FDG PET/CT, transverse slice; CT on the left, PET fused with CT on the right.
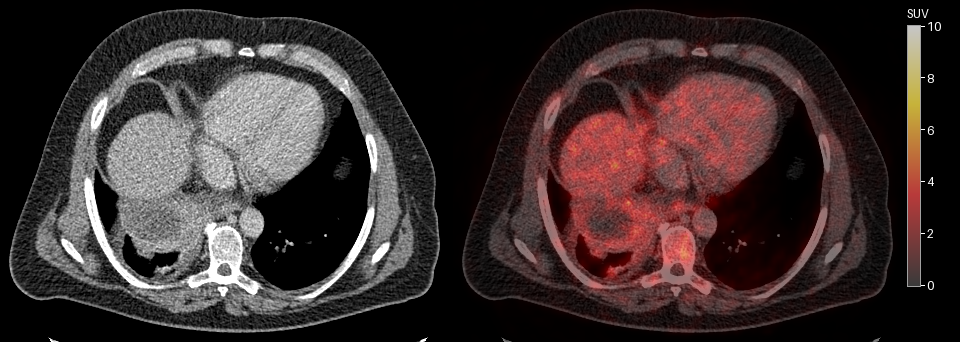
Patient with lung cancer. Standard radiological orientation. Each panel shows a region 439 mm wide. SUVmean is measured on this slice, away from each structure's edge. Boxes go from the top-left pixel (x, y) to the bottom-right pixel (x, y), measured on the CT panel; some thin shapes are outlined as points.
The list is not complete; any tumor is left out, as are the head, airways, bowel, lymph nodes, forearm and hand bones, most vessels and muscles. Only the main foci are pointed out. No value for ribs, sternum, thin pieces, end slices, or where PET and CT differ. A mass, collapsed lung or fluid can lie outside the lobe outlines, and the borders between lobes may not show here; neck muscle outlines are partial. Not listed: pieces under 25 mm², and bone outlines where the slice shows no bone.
Chest.
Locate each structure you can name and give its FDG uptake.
Left lower lobe (251, 146) to (369, 288): SUVmean 0.5. The right lower lobe is at (133, 265) to (150, 275). Right middle lobe: (97, 189) to (112, 224). Left upper lobe (317, 102) to (364, 161): SUVmean 0.1. The myocardium is at (242, 85) to (324, 185), SUVmean 1.7. Right atrium, (196, 134) to (235, 179), SUVmean 2.1. Left ventricle (257, 95) to (312, 170): SUVmean 2.1. Right ventricle (202, 72) to (296, 142): SUVmean 2.1. Aorta (239, 208) to (264, 238): SUVmean 1.4. The inferior vena cava is at (203, 166) to (235, 188). Left deep back muscles (226, 288) to (272, 310): SUVmean 1.1. The right deep back muscles are at (165, 285) to (216, 304), SUVmean 0.8. Left scapula at (373, 244) to (387, 261). Right scapula: (62, 240) to (81, 261). The vertebrae (parts of two levels) are at (189, 227) to (256, 293) and (218, 287) to (226, 295), SUVmean 3.0. Right ribs: (133, 65) to (144, 76) and (91, 100) to (105, 130) and outline (86, 179) (92, 186) (102, 233) (116, 261) (139, 282) (164, 287) (131, 284) (109, 261) (89, 216). Left ribs at (337, 80) to (349, 94) and (367, 135) to (375, 171) and outline (370, 209) (372, 221) (369, 231) (349, 267) (318, 295) (297, 298) (321, 288) (342, 268).
Focal uptake in the chest, right of the midline, at (173, 200) to (177, 205): peak SUV 4.8 in this picture.